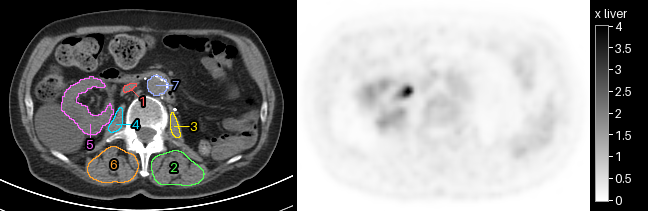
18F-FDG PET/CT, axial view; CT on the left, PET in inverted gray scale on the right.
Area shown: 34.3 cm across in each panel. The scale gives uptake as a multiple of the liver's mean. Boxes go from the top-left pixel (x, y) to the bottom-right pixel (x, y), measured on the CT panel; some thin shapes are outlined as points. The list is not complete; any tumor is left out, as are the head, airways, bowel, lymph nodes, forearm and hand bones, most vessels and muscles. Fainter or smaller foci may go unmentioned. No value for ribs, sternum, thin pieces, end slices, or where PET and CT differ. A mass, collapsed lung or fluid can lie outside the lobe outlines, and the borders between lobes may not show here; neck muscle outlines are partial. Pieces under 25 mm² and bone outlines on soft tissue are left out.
The slice passes through the abdomen.
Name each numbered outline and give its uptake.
1: inferior vena cava
2: left deep back muscles, mean uptake 0.3 times the liver's
3: left psoas
4: right psoas
5: right kidney, mean uptake 1.0 times the liver's
6: right deep back muscles, mean uptake 0.3 times the liver's
7: aorta, mean uptake 0.8 times the liver's
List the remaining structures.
Vertebrae (parts of two levels): (107, 97) to (166, 150) and (132, 140) to (158, 175); mean uptake 0.7 times the liver's
Right ribs: (26, 100) to (32, 115) and (52, 151) to (67, 160)
Left ribs: (261, 105) to (266, 120) and (228, 156) to (241, 162)
Increased uptake in or close to the right kidney lies at (103, 86) to (115, 96); peak above 4 times the liver's mean, the top of the scale.